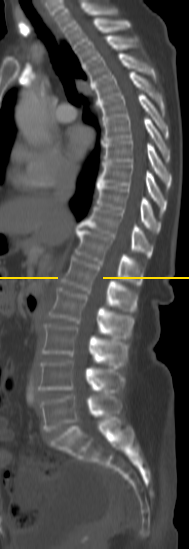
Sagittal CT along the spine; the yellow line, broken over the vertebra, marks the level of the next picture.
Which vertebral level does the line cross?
The line runs through the body of L1.
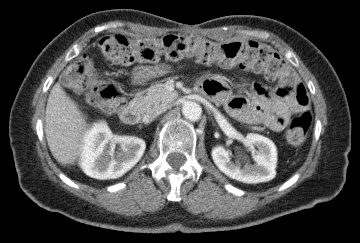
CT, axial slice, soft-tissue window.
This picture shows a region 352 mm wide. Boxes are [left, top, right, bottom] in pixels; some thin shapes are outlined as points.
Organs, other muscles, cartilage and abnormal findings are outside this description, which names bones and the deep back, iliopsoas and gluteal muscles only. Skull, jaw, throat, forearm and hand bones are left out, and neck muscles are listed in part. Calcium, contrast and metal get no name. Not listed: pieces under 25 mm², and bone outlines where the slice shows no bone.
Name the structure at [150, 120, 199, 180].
L1 vertebra.
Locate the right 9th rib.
At [43, 78, 52, 91].
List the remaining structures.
Right 10th rib: [37, 121, 41, 140]
Left 8th rib: [288, 54, 298, 65]
Left deep back muscles: [182, 178, 252, 216]
Part of T12: outline 162,172 167,177 171,174 182,175 183,177 190,175 179,183 179,200 168,199 171,184 166,176 159,177
Right 12th rib: [108, 184, 124, 190]
Right deep back muscles: [102, 178, 166, 211]
Right psoas: [150, 147, 153, 154]
Left 10th rib: [316, 121, 319, 140]
Left 9th rib: [308, 81, 315, 93]
Left 12th rib: [225, 186, 242, 194]
Right 8th rib: [65, 46, 78, 60]
Right 11th rib: [60, 175, 78, 188]
Left 11th rib: [279, 175, 296, 190]